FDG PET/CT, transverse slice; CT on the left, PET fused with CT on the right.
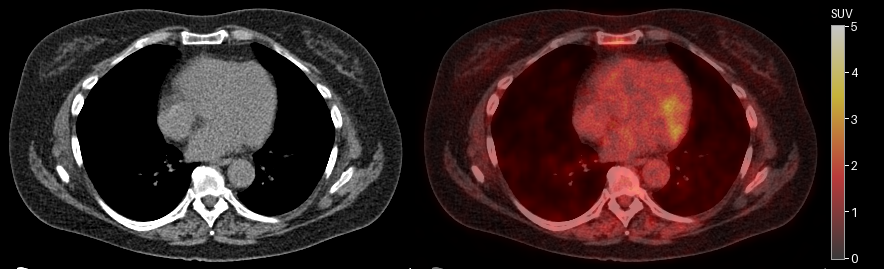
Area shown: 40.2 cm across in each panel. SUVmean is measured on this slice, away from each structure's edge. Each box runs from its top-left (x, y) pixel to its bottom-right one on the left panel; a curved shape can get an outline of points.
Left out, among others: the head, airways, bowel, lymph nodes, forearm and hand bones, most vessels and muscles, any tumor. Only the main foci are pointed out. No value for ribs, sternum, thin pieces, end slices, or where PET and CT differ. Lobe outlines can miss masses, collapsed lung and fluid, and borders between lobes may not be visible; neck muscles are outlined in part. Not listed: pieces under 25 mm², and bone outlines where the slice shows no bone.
Thoracic level.
[{"structure": "left lower lobe", "location": "(238, 114) to (333, 215)", "uptake": "SUVmean 0.7"}, {"structure": "right lower lobe", "location": "(77, 100) to (197, 220)", "uptake": "SUVmean 0.7"}, {"structure": "right middle lobe", "location": "(87, 45) to (176, 127)", "uptake": "SUVmean 0.5"}, {"structure": "left upper lobe", "location": "(254, 44) to (328, 135)", "uptake": "SUVmean 0.5"}, {"structure": "myocardium", "location": "outline (247, 62) (256, 62) (270, 73) (277, 96) (270, 130) (256, 141) (249, 141) (246, 134) (260, 124) (266, 110) (267, 93) (263, 80) (254, 70) (244, 70) (225, 99) (209, 103) (224, 77)", "uptake": "SUVmean 1.8"}, {"structure": "left atrium", "location": "(187, 119) to (245, 158)", "uptake": "SUVmean 1.6"}, {"structure": "right atrium", "location": "(155, 91) to (196, 139)", "uptake": "SUVmean 1.5"}, {"structure": "left ventricle", "location": "(206, 71) to (266, 133)", "uptake": "SUVmean 1.9"}, {"structure": "right ventricle", "location": "(177, 56) to (239, 107)", "uptake": "SUVmean 1.5"}, {"structure": "aorta", "location": "(227, 159) to (254, 187)", "uptake": "SUVmean 1.6"}, {"structure": "left deep back muscles", "location": "(217, 214) to (259, 236)", "uptake": "SUVmean 1.2"}, {"structure": "right deep back muscles", "location": "(164, 214) to (205, 238)", "uptake": "SUVmean 1.4"}, {"structure": "left scapula", "location": "(331, 169) to (352, 191)"}, {"structure": "right scapula", "location": "(57, 166) to (67, 180)"}, {"structure": "sternum", "location": "(183, 32) to (221, 43)"}, {"structure": "vertebrae (parts of two levels)", "location": "(192, 168) to (225, 193) and (194, 196) to (203, 207) and (215, 199) to (226, 206) and (194, 205) to (226, 226)"}, {"structure": "right ribs", "location": "(112, 40) to (143, 64) and (83, 76) to (96, 89) and (72, 94) to (82, 115) and (72, 137) to (82, 166) and outline (190, 189) (193, 198) (185, 211) (179, 217) (150, 229) (126, 226) (110, 215) (100, 201) (129, 221) (153, 222) (176, 209)"}, {"structure": "left ribs", "location": "(275, 47) to (307, 70) and (318, 85) to (330, 98) and (332, 107) to (340, 127) and (326, 148) to (336, 178) and outline (228, 190) (247, 210) (267, 219) (274, 219) (274, 221) (258, 220) (240, 214) (227, 200) (226, 193)"}]